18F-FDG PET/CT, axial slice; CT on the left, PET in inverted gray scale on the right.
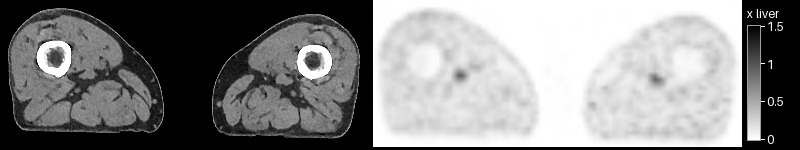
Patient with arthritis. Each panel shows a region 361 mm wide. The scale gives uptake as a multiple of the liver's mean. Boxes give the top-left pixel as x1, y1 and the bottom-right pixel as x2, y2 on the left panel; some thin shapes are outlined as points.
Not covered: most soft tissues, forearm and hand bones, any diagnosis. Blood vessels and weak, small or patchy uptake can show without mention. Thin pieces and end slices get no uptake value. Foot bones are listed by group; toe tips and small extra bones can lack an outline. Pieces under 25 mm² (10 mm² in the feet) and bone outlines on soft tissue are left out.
The slice passes through the thighs.
Left femur, x1=297 y1=44 x2=333 y2=78, mean uptake 0.1 times the liver's. Right femur, x1=36 y1=39 x2=72 y2=76, mean uptake 0.1 times the liver's.